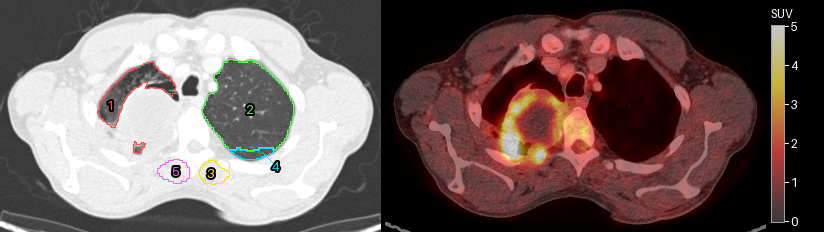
PET/CT with FDG, axial view (lung window); left: CT; right: fused PET/CT.
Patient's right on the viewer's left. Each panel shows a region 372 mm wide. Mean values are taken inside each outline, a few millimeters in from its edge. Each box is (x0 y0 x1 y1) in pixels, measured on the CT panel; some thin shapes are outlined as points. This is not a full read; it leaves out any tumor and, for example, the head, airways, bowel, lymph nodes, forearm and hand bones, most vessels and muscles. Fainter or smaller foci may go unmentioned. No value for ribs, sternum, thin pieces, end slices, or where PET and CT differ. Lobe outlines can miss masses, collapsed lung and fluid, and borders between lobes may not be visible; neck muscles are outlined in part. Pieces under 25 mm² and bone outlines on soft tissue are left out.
Thoracic level.
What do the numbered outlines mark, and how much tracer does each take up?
1: right upper lobe, SUVmean about 0.6
2: left upper lobe, SUVmean about 0.4
3: left deep back muscles, SUVmean about 0.9
4: left lower lobe
5: right deep back muscles, SUVmean about 0.8
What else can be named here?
Left clavicle: (205 33 224 52); SUVmean about 1.6
Right clavicle: (157 33 178 52); SUVmean about 1.7
Left scapula: outline 320,122 334,122 336,126 324,134 321,154 303,176 304,184 313,192 300,197 292,189 274,188 253,195 257,188 286,186 298,178 319,151; SUVmean about 0.9
Right scapula: outline 48,121 64,126 65,142 73,156 120,176 126,181 126,188 115,176 86,163 76,171 77,191 66,190 63,186 70,176 70,165 59,135 45,128; SUVmean about 0.8
Sternum: (175 29 206 39)
Vertebrae (parts of two levels): (171 113 213 173) and (220 162 227 167); SUVmean about 2.6
Right ribs: outline 136,45 142,47 146,45 146,61 125,67 117,75 123,62 133,55 and (83 103 96 126) and (102 150 133 166)
Left ribs: (233 39 258 59) and (290 87 304 109) and (282 136 296 155) and (230 160 275 172)
Focal uptake in the chest, right of the midline, next to the right upper lobe and a right rib, at (116 117 137 159): peak over SUV 5, where the scale ends. A focus of increased uptake lies in the chest, right of the midline, at (149 148 160 162); peak over SUV 5, where the scale ends. Focal uptake in the chest, right of the midline, next to the right upper lobe, at (126 97 145 114): peak over SUV 5, where the scale ends. A focus of increased uptake lies in the chest, right of the midline, next to the right upper lobe, at (167 99 173 105); peak SUV 4.3 in this picture.